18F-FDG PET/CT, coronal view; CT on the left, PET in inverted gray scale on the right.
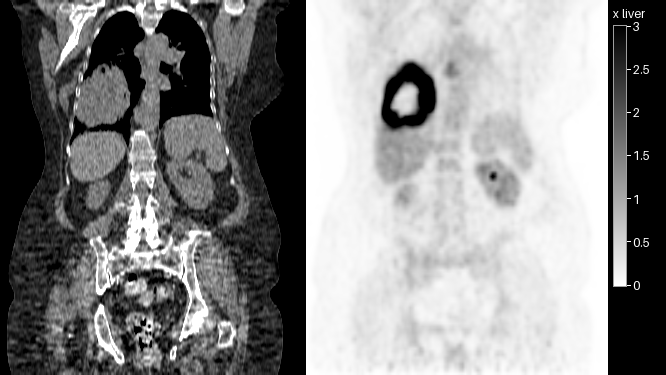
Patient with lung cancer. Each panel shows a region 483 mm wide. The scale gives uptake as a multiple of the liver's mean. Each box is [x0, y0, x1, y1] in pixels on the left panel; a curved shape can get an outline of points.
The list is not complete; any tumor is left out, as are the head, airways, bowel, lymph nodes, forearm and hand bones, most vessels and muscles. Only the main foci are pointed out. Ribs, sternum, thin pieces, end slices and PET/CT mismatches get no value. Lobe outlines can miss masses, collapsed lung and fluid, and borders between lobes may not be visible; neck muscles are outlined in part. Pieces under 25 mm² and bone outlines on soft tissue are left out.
The plane lies in the back part of the trunk.
Left kidney [167, 159, 213, 208]: mean uptake 1.1 times the liver's. The right kidney is at [86, 181, 110, 208]. Liver [70, 131, 124, 180]: here 1.1 times the whole liver's mean. The left lower lobe is at [160, 75, 211, 124], mean uptake 0.4 times the liver's. Right lower lobe at outline 132,59 138,59 138,65 140,66 138,77 144,83 129,119 127,143 124,133 121,133 120,130 108,130 108,128 116,128 129,111 131,87 127,75 119,66 121,62 131,62 and [72, 119, 77, 140] and [88, 66, 91, 71] and [101, 128, 105, 130]. Left upper lobe [155, 9, 209, 99]: mean uptake 0.3 times the liver's. Right upper lobe, [89, 12, 143, 65], mean uptake 0.3 times the liver's. Spleen [164, 116, 226, 171]: mean uptake 0.7 times the liver's. The aorta is at [139, 87, 160, 130] and [145, 34, 168, 68], mean uptake 0.8 times the liver's. Pulmonary artery, [162, 50, 176, 61], mean uptake 0.8 times the liver's. The left gluteus maximus is at [227, 372, 233, 374]. Right gluteus maximus [47, 284, 72, 374]: mean uptake 0.3 times the liver's. Left gluteus medius [197, 241, 241, 324]: mean uptake 0.2 times the liver's. Right gluteus medius [64, 244, 94, 318]: mean uptake 0.3 times the liver's. The left gluteus minimus is at outline 204,291 206,291 209,299 212,300 212,302 214,303 215,308 217,309 217,315 214,315 214,312 211,311 210,306 206,302. The left psoas is at [157, 172, 173, 211]. Right psoas at [117, 172, 127, 202]. Left ilium and acetabulum [180, 231, 210, 340]: mean uptake 0.5 times the liver's. Left ischium: [170, 347, 176, 358]. The right hip bone is at outline 100,303 105,312 111,340 114,346 122,353 124,361 121,362 121,365 119,365 119,362 116,361 111,352 100,346 97,340 94,319, mean uptake 0.6 times the liver's. Right ilium [89, 237, 109, 293]: mean uptake 0.7 times the liver's. Sacrum, [107, 244, 182, 283] and [152, 244, 155, 246], mean uptake 0.7 times the liver's. Left clavicle: [191, 0, 197, 2]. Right clavicle: [81, 0, 104, 5]. The left femur is at [218, 322, 234, 346] and [197, 316, 209, 327], mean uptake 0.3 times the liver's. The left humerus is at [225, 0, 243, 15], mean uptake 0.3 times the liver's. Right humerus: [59, 0, 73, 15]. Right scapula, outline 79,3 83,3 84,6 90,6 92,3 93,6 96,6 95,15 83,22 77,37 77,43 73,49 66,53 61,61 63,50 73,30 70,16 75,6 78,6, mean uptake 0.6 times the liver's. Vertebrae (parts of 10 levels) [138, 0, 147, 8] and [151, 0, 172, 8] and [136, 6, 157, 30] and [152, 12, 156, 15] and [147, 31, 150, 33] and [135, 131, 143, 133] and [130, 137, 152, 155] and [130, 156, 154, 174] and [131, 175, 138, 186] and [144, 175, 153, 186] and [117, 194, 139, 224] and [146, 194, 158, 218] and [128, 209, 163, 236] and [123, 228, 139, 246] and [147, 228, 171, 246]: mean uptake 0.7 times the liver's. The right ribs are at [125, 6, 138, 18] and [108, 9, 121, 15] and [95, 28, 98, 36] and [87, 47, 90, 55] and [84, 62, 86, 68] and [78, 75, 81, 80] and [76, 87, 78, 96] and [74, 103, 76, 111] and [70, 122, 72, 130] and [67, 144, 69, 155]. Left ribs: [173, 0, 185, 11] and [199, 22, 204, 30] and [211, 56, 215, 61] and [210, 66, 214, 71] and [210, 78, 214, 83] and [210, 91, 214, 99] and [211, 106, 215, 115] and [217, 122, 220, 130] and [226, 147, 228, 152] and [231, 178, 234, 183].
On PET there is increased uptake at [184, 172, 190, 180], in or next to the left kidney (peak above 3 times the liver's mean, the top of the scale).
Increased uptake in the chest, right of the midline, next to the right lower lobe and the right upper lobe covers [75, 59, 130, 130] (peak above 3 times the liver's mean, the top of the scale). Focal uptake in the chest, left of the midline, next to the right lower lobe, at [141, 62, 146, 74]: peak uptake 1.6 times the liver's mean.